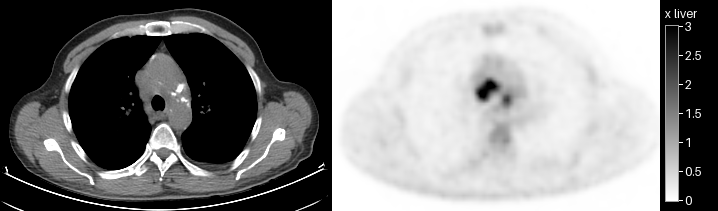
FDG PET/CT, transverse slice; left: CT; right: PET, darker meaning more uptake.
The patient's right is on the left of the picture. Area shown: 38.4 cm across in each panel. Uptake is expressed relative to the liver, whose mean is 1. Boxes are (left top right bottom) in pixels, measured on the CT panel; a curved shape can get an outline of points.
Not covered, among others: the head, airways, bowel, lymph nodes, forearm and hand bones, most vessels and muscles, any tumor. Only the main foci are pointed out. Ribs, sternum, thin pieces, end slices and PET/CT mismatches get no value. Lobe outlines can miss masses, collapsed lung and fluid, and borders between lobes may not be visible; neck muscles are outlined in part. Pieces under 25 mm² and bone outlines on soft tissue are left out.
The slice passes through the chest.
[{"structure": "left lower lobe", "location": "(182 130 248 164)", "uptake": "mean uptake 0.2 times the liver's"}, {"structure": "right lower lobe", "location": "(91 140 146 170)"}, {"structure": "left upper lobe", "location": "(165 34 256 134)", "uptake": "mean uptake 0.2 times the liver's"}, {"structure": "right upper lobe", "location": "(69 36 160 157)", "uptake": "mean uptake 0.2 times the liver's"}, {"structure": "aorta", "location": "(149 54 181 91) and (169 98 191 130)", "uptake": "mean uptake 0.7 times the liver's outside the focus"}, {"structure": "left deep back muscles", "location": "(166 167 192 185)", "uptake": "mean uptake 0.3 times the liver's"}, {"structure": "right deep back muscles", "location": "(136 166 158 186)", "uptake": "mean uptake 0.3 times the liver's"}, {"structure": "left scapula", "location": "outline 278,128 281,128 284,130 284,137 281,140 278,139 275,140 269,146 268,151 264,157 250,167 245,169 237,178 237,174 239,171 247,168 264,154 273,137 273,134 275,130"}, {"structure": "right scapula", "location": "outline 47,139 54,139 64,158 80,172 89,175 93,182 85,175 70,167 57,150 48,150 44,144"}, {"structure": "sternum", "location": "(143 21 172 35)"}, {"structure": "vertebrae (parts of two levels)", "location": "(150 124 176 149) and (150 153 160 162) and (166 155 175 161) and (155 158 176 174) and (136 166 146 175)", "uptake": "mean uptake 1.1 times the liver's"}, {"structure": "right ribs", "location": "(66 68 76 91) and (64 113 71 131) and (72 143 85 160) and outline 148,144 151,149 150,155 134,172 112,178 102,177 103,173 117,171 132,165 143,155"}, {"structure": "left ribs", "location": "(248 68 260 93) and (252 118 260 138) and outline 178,146 181,155 188,162 211,175 204,176 192,173 177,156 175,150 and (231 150 247 169)"}]
There is a focus of increased uptake in the chest, near the midline, next to the aorta (peak above 3 times the liver's mean, the top of the scale), at (143 80 165 101). A focus of increased uptake lies at the edge of the aorta, at (170 93 179 102); peak uptake 2.3 times the liver's mean.